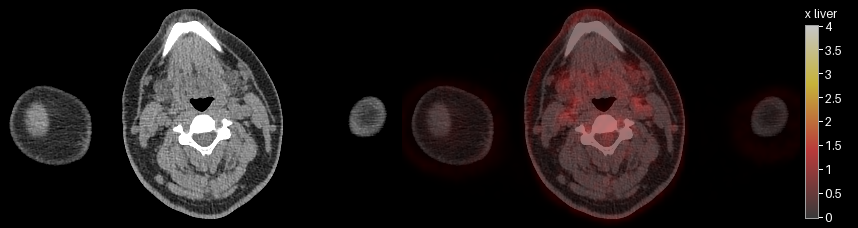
[18F]FDG PET/CT, axial view; CT on the left, PET fused with CT on the right.
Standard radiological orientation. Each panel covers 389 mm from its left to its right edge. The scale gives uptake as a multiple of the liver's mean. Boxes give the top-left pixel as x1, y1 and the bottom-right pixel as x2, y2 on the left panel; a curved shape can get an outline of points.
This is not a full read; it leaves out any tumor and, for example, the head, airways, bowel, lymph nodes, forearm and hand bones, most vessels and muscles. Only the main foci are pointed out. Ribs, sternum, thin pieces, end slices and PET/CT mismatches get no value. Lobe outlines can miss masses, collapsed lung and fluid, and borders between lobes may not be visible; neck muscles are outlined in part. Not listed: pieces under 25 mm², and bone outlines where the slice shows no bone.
Level of the middle cervical spine.
The cervical vertebra is at outline 198,115 207,115 214,120 214,128 189,135 201,147 209,146 216,139 224,125 222,121 231,121 226,126 229,137 218,140 211,153 202,154 195,146 179,142 181,132 173,129 180,126 184,134 189,134, mean uptake 0.7 times the liver's.